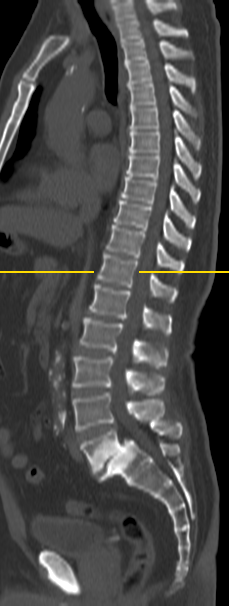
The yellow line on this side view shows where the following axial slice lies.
Level: T12.
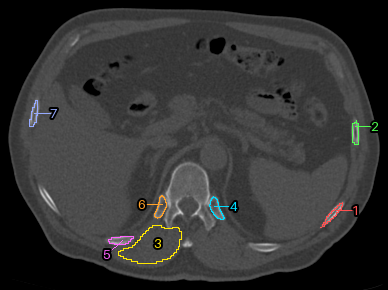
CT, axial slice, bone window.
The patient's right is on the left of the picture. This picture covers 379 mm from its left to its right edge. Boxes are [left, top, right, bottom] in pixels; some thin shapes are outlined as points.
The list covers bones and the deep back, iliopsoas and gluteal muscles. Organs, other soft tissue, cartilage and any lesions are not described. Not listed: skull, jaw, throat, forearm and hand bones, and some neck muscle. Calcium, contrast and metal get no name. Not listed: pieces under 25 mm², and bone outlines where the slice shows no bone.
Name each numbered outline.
1: left rib 10
2: left rib 9
3: right paraspinal muscles
4: left rib 12
5: right rib 11
6: right rib 12
7: right rib 9
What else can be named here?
Part of T11: [183, 237, 191, 247]
T12: [165, 162, 214, 230]
Left rib 11: [248, 244, 279, 252]
Right rib 10: [38, 187, 59, 215]
Left paraspinal muscles: [194, 228, 251, 266]